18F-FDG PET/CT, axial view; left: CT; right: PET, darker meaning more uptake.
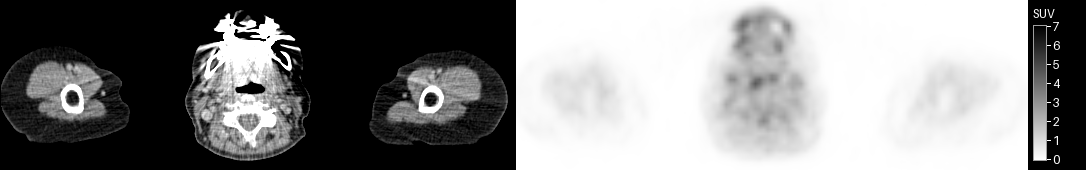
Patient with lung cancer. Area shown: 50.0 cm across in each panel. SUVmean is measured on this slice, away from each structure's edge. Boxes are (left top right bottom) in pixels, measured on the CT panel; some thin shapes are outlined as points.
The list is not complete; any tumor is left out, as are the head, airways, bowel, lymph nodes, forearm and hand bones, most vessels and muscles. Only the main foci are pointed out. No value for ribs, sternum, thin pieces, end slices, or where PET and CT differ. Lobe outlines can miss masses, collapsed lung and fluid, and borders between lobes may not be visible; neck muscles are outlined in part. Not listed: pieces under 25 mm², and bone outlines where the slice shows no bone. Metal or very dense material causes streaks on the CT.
Level of the middle cervical spine.
| Structure | Location | Uptake |
|---|---|---|
| left humerus | (419 85 443 113) | SUVmean about 0.5 |
| right humerus | (61 83 83 113) | SUVmean about 0.6 |
| cervical vertebrae (parts of two levels) | (241 93 254 100) and (224 101 274 143) | - |
Focal uptake at the level of the middle of the neck, over 4 cm in front of the spine, at (225 21 230 27): peak SUV 4.0 in this picture.